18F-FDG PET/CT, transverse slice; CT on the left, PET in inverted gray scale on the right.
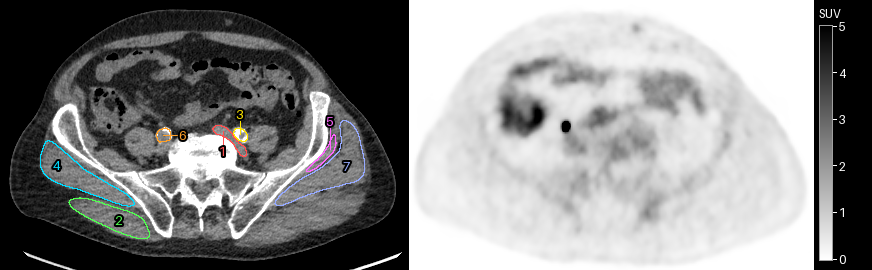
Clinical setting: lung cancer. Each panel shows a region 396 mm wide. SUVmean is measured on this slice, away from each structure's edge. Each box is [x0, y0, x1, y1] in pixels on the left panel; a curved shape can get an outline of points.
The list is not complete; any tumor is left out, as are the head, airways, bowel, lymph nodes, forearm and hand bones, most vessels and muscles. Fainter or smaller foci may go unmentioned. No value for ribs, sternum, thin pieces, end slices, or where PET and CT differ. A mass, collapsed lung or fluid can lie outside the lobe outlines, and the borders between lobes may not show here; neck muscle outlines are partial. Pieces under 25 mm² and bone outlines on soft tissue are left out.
Pelvic level.
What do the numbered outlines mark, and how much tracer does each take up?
1: left iliac vein
2: right gluteus maximus, mean SUV 0.5
3: left iliac artery
4: right gluteus medius, mean SUV 0.6
5: left gluteus minimus
6: right iliac artery
7: left gluteus medius, mean SUV 0.6
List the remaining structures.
Right iliac vein: [155, 141, 169, 155]
Left paraspinal muscles: [206, 211, 226, 237]; mean SUV 0.6
Right paraspinal muscles: [175, 209, 195, 236]; mean SUV 0.6
Left gluteus maximus: [248, 192, 360, 244]; mean SUV 0.5
Left iliacus muscle: outline 308,106 312,110 314,126 305,153 287,166 271,167 271,161 294,140; mean SUV 0.5
Left psoas muscle: [248, 126, 277, 155]; mean SUV 0.7
Right iliacus muscle: outline 84,130 99,149 119,154 133,163 134,167 117,169 100,161 86,145; mean SUV 0.5
Right psoas muscle: [126, 129, 154, 156]; mean SUV 0.7
Left iliac bone: outline 312,92 323,93 329,98 325,147 277,193 245,231 234,238 228,221 237,203 259,186 268,173 294,166 307,152 314,132; mean SUV 1.2
Right iliac bone: outline 69,103 76,107 79,131 88,151 111,171 136,173 139,180 167,204 173,218 168,237 155,229 141,205 122,186 59,142 53,131 53,120 57,112; mean SUV 1.0
Sacrum: [139, 152, 264, 216]; mean SUV 1.2
Vertebra: [177, 134, 231, 150]
There is increased uptake outside the named organs at [118, 107, 133, 127], [153, 121, 161, 131] and [97, 109, 101, 117] (highest among them: peak above the display maximum of SUV 5).